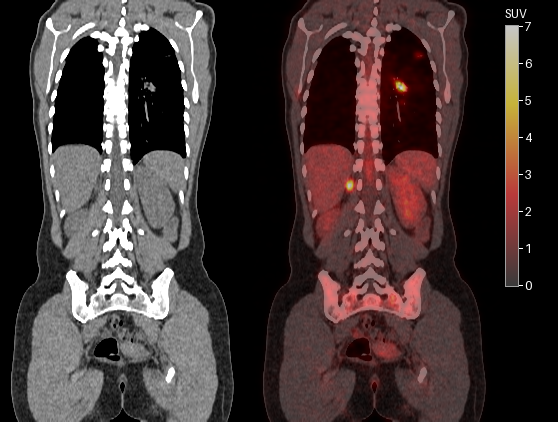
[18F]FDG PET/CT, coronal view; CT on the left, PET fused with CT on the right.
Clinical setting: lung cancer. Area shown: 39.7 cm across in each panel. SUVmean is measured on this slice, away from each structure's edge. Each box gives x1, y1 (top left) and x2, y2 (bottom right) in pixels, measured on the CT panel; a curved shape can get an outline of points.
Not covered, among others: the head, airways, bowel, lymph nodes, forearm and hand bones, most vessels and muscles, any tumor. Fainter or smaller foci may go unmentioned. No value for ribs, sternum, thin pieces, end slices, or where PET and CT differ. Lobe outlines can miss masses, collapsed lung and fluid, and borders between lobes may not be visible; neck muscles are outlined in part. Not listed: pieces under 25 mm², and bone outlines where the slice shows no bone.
The plane lies in the back part of the trunk.
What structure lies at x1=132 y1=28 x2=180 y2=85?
Upper lobe of the left lung, mean SUV 0.5.
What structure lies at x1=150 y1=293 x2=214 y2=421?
Left gluteus maximus, mean SUV 0.4.
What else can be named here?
Right psoas muscle: x1=99 y1=197 x2=100 y2=203
Left gluteus medius: x1=170 y1=279 x2=180 y2=303; mean SUV 0.4
Right kidney: x1=64 y1=212 x2=84 y2=232
Left ischium: x1=166 y1=368 x2=173 y2=382
Left scapula: outline 197,11 201,11 201,14 190,32 192,70 197,88 197,98 193,100 194,79 191,72 190,38 187,31 175,25 175,21 183,28 187,26 189,28 194,22
Right iliac bone: x1=65 y1=270 x2=90 y2=322; mean SUV 1.6
Left ribs: x1=141 y1=24 x2=147 y2=29 and x1=133 y1=36 x2=137 y2=40 and x1=170 y1=41 x2=178 y2=52 and x1=127 y1=49 x2=131 y2=55 and x1=125 y1=60 x2=128 y2=70 and x1=179 y1=62 x2=183 y2=72 and x1=124 y1=75 x2=126 y2=83 and x1=181 y1=81 x2=185 y2=89 and x1=184 y1=99 x2=187 y2=108 and x1=184 y1=113 x2=187 y2=123 and x1=126 y1=124 x2=128 y2=128 and x1=184 y1=126 x2=187 y2=138 and x1=127 y1=143 x2=129 y2=147 and x1=186 y1=144 x2=189 y2=155 and x1=128 y1=163 x2=131 y2=170 and x1=185 y1=167 x2=187 y2=177 and x1=180 y1=191 x2=182 y2=202
Upper lobe of the right lung: x1=66 y1=38 x2=101 y2=63; mean SUV 0.4
Right gluteus maximus: x1=30 y1=294 x2=100 y2=421; mean SUV 0.4
Liver: x1=54 y1=144 x2=98 y2=213; mean SUV 1.6
Sacrum: x1=89 y1=283 x2=151 y2=316; mean SUV 2.1
Lower lobe of the left lung: x1=129 y1=60 x2=185 y2=162; mean SUV 0.7
Right gluteus medius: x1=62 y1=281 x2=70 y2=307
Spleen: x1=143 y1=150 x2=183 y2=192; mean SUV 1.7
Left iliac bone: x1=149 y1=268 x2=172 y2=318; mean SUV 1.9
Left kidney: x1=139 y1=167 x2=173 y2=228; mean SUV 2.1
Right paraspinal muscles: x1=101 y1=0 x2=120 y2=33 and x1=82 y1=249 x2=107 y2=280; mean SUV 0.6
Left paraspinal muscles: x1=127 y1=238 x2=156 y2=275 and x1=126 y1=0 x2=143 y2=27; mean SUV 0.6
Lower lobe of the right lung: x1=52 y1=60 x2=103 y2=151; mean SUV 0.5
Right scapula: outline 47,19 50,19 52,27 57,32 60,32 61,30 66,30 68,27 68,24 70,24 70,27 68,28 67,31 63,31 62,33 58,33 56,36 56,40 54,41 54,52 52,56 52,61 51,62 51,72 50,73 49,87 47,91 46,91 47,84 48,83 48,77 49,76 49,69 51,65 51,54 54,44 54,34 46,27 46,21
Right ribs: x1=73 y1=23 x2=94 y2=38 and x1=91 y1=32 x2=100 y2=38 and x1=98 y1=45 x2=104 y2=50 and x1=60 y1=51 x2=67 y2=63 and x1=102 y1=58 x2=107 y2=67 and x1=55 y1=71 x2=60 y2=82 and x1=104 y1=73 x2=107 y2=83 and x1=104 y1=90 x2=106 y2=98 and x1=52 y1=92 x2=55 y2=100 and x1=104 y1=105 x2=105 y2=113 and x1=49 y1=107 x2=53 y2=117 and x1=48 y1=124 x2=51 y2=134 and x1=103 y1=124 x2=105 y2=130 and x1=48 y1=143 x2=51 y2=153 and x1=102 y1=143 x2=104 y2=147 and x1=101 y1=165 x2=104 y2=172 and x1=50 y1=167 x2=53 y2=175 and x1=55 y1=191 x2=57 y2=200 and x1=60 y1=210 x2=63 y2=217
Vertebrae (parts of 17 levels): x1=122 y1=8 x2=125 y2=14 and x1=119 y1=19 x2=125 y2=25 and x1=134 y1=24 x2=139 y2=31 and x1=114 y1=28 x2=127 y2=37 and x1=100 y1=32 x2=117 y2=46 and x1=121 y1=38 x2=132 y2=44 and x1=106 y1=45 x2=114 y2=55 and x1=122 y1=45 x2=125 y2=63 and x1=108 y1=64 x2=111 y2=76 and x1=118 y1=64 x2=125 y2=78 and x1=106 y1=79 x2=123 y2=93 and x1=106 y1=94 x2=125 y2=108 and x1=106 y1=109 x2=125 y2=123 and x1=106 y1=126 x2=112 y2=136 and x1=117 y1=126 x2=125 y2=138 and x1=105 y1=141 x2=111 y2=153 and x1=120 y1=141 x2=126 y2=153 and x1=103 y1=159 x2=109 y2=170 and x1=122 y1=159 x2=129 y2=170 and x1=105 y1=180 x2=109 y2=188 and x1=124 y1=180 x2=128 y2=188 and x1=103 y1=201 x2=111 y2=211 and x1=122 y1=201 x2=131 y2=213 and x1=103 y1=218 x2=131 y2=248 and x1=138 y1=229 x2=142 y2=233 and x1=93 y1=231 x2=97 y2=235 and x1=102 y1=242 x2=107 y2=250 and x1=128 y1=242 x2=132 y2=248 and x1=106 y1=249 x2=130 y2=265 and x1=102 y1=264 x2=104 y2=267 and x1=103 y1=268 x2=131 y2=284; mean SUV 1.4
There is a focus of increased uptake in the left lung field, in or next to the lower lobe of the left lung (peak above the display maximum of SUV 7), at x1=141 y1=79 x2=154 y2=93.
There is also increased uptake at x1=94 y1=180 x2=100 y2=188 (peak above the display maximum of SUV 7).